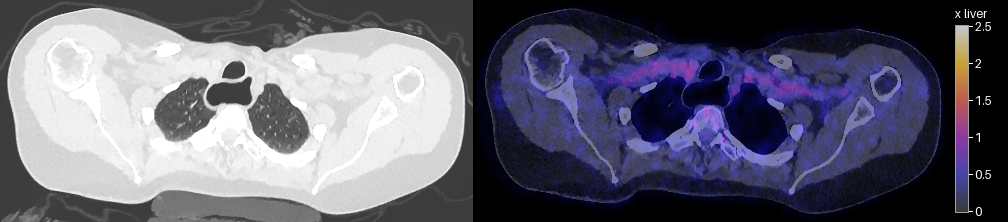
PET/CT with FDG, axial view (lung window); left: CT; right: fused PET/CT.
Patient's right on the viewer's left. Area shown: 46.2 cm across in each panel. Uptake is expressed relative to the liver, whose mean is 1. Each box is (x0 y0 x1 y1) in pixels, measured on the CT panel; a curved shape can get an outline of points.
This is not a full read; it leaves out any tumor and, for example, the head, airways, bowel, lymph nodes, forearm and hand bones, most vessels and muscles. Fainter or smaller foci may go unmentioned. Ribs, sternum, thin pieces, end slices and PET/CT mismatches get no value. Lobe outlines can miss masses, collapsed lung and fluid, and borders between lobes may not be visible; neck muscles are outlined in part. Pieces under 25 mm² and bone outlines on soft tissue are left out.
Chest.
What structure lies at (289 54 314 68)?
Left clavicle.
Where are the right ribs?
At (163 82 178 91) and (142 107 153 123) and (189 121 214 144) and (148 140 183 151).
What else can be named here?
Upper lobe of the left lung: (247 83 312 154); about 0.2 x liver
Right paraspinal muscles: (191 147 222 169); about 0.3 x liver
Left ribs: (291 99 305 108) and (314 123 325 139) and outline 247,127 278,154 291,156 316,152 315,157 298,165 277,162 262,155 259,147 248,137
Right clavicle: (158 42 185 55)
Left paraspinal muscles: (229 150 259 176); about 0.3 x liver
Left scapula: outline 386,99 394,103 394,118 369,135 365,148 355,161 326,177 319,190 313,193 324,175 351,162 358,154 366,141 370,120; about 0.2 x liver
Vertebrae (parts of two levels): (215 106 245 128) and outline 217,128 223,128 220,141 226,148 237,141 237,129 240,129 245,141 256,146 259,159 240,147 226,154 217,145 197,150 195,145 198,140 211,137; about 0.6 x liver
Right humerus: (48 39 90 90); about 0.2 x liver
Right scapula: outline 91,76 94,76 99,95 100,125 120,156 133,165 139,178 137,182 131,166 118,156 101,134 88,105 69,93; about 0.3 x liver
Upper lobe of the right lung: (152 77 214 142); about 0.2 x liver
Left humerus: (395 66 423 101); about 0.2 x liver